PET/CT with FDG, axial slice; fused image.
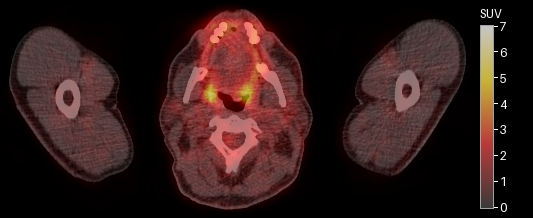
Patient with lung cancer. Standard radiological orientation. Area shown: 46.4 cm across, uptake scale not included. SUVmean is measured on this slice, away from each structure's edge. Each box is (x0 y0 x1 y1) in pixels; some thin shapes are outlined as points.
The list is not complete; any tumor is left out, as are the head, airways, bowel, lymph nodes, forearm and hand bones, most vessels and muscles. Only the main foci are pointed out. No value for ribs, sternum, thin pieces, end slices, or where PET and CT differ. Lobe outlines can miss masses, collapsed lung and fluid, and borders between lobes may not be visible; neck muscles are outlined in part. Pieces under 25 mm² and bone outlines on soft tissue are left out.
Level of the upper cervical spine.
The left humerus is at (395 70 418 111), SUVmean about 0.8. The right humerus is at (56 79 79 118), SUVmean about 0.8. The cervical vertebra is at (207 115 258 171), SUVmean about 1.7.
Focal uptake at the level of the upper neck, right of the midline, in front of the spine, at (202 64 219 107): peak SUV 5.9 in this picture. An area of increased uptake lies at the level of the upper neck, over 4 cm in front of the spine, covering (232 22 267 106); peak SUV 5.5 in this picture. A focus of increased uptake lies at the level of the upper neck, over 4 cm in front of the spine, at (206 20 238 50); peak SUV 3.4 in this picture.